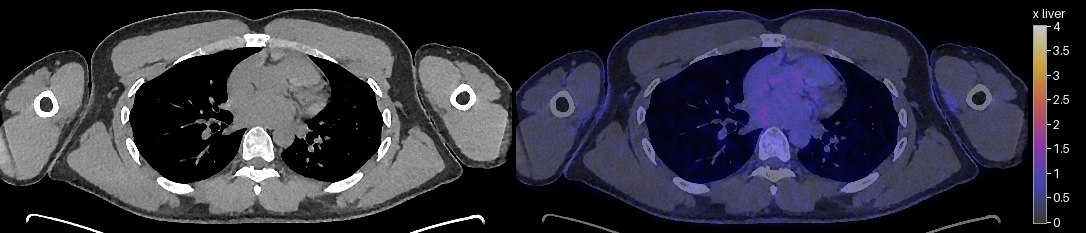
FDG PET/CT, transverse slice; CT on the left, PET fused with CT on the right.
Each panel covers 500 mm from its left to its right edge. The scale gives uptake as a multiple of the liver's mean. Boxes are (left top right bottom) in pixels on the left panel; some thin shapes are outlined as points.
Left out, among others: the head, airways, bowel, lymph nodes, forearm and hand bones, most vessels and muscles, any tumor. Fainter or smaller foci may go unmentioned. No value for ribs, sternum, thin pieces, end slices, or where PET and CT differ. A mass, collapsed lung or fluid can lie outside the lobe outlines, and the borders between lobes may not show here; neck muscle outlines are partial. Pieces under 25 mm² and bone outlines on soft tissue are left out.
Thoracic level.
Structures:
- Left lower lobe: (282 122 372 181); mean uptake 0.3 times the liver's
- Right lower lobe: (129 108 244 182) and (216 111 231 124); mean uptake 0.3 times the liver's
- Right middle lobe: (133 62 234 119); mean uptake 0.2 times the liver's
- Left upper lobe: (310 57 383 153); mean uptake 0.2 times the liver's
- Right upper lobe: outline 242,47 258,49 235,63 215,61 169,69 190,57
- Myocardium: (292 82 325 110)
- Left atrium: (234 92 293 124); mean uptake 0.8 times the liver's
- Right atrium: (228 60 256 94); mean uptake 0.8 times the liver's
- Right ventricle: (281 57 319 84); mean uptake 0.7 times the liver's
- Aorta: (255 68 280 90) and (273 127 294 147); mean uptake 0.8 times the liver's
- Left deep back muscles: (263 179 305 205); mean uptake 0.3 times the liver's
- Right deep back muscles: (209 177 253 205); mean uptake 0.3 times the liver's
- Left humerus: (451 84 475 110); mean uptake 0.1 times the liver's
- Right humerus: (34 90 57 116); mean uptake 0.1 times the liver's
- Sternum: (242 34 270 46)
- Vertebrae (parts of two levels): (242 128 274 161) and (238 167 277 182) and (255 186 260 193); mean uptake 0.7 times the liver's
- Right ribs: (174 49 203 64) and (129 78 143 96) and (121 106 128 124) and (126 138 139 164) and (157 177 191 193)
- Left ribs: (314 51 336 62) and (368 78 380 96) and (383 109 390 125) and (378 137 390 159) and (326 172 362 191)